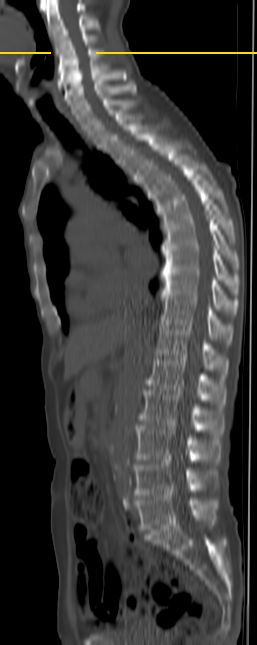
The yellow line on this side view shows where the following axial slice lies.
The slice is at C4.
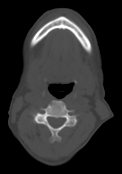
Transverse CT slice, bone window.
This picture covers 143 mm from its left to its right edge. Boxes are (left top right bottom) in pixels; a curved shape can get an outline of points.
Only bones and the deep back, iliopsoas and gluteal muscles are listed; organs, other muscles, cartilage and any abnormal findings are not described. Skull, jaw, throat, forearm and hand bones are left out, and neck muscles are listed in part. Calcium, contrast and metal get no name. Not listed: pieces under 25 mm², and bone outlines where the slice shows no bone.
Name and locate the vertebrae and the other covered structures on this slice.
| Structure | Location |
|---|---|
| part of C3 | (52 100 62 105) |
| C4 vertebra | (35 103 77 142) |